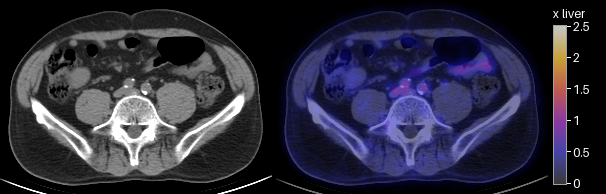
FDG PET/CT, axial view; left: CT; right: fused PET/CT.
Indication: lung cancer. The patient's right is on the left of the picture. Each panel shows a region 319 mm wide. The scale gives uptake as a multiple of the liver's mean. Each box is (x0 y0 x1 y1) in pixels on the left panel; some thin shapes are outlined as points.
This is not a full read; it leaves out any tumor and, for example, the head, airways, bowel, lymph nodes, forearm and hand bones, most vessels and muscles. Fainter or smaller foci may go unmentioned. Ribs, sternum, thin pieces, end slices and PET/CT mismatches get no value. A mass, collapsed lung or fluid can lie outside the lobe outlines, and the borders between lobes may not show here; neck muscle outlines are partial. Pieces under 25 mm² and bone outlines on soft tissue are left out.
Lower abdomen, at the iliac crests.
[{"structure": "left common iliac artery", "location": "(141 83 151 93)"}, {"structure": "right common iliac artery", "location": "(123 79 134 88)"}, {"structure": "left common iliac vein", "location": "(126 89 137 93)"}, {"structure": "right common iliac vein", "location": "(113 88 124 97)"}, {"structure": "left paraspinal muscles", "location": "(140 146 173 173)", "uptake": "about 0.3 x liver"}, {"structure": "right paraspinal muscles", "location": "(93 142 128 174)", "uptake": "about 0.3 x liver"}, {"structure": "left gluteus medius", "location": "outline 225,125 226,129 224,131 201,147 196,148 197,144 205,136"}, {"structure": "right gluteus medius", "location": "(45 129 70 148)"}, {"structure": "left psoas muscle", "location": "(157 84 193 121)", "uptake": "about 0.3 x liver"}, {"structure": "right psoas muscle", "location": "(76 90 110 123)", "uptake": "about 0.3 x liver"}, {"structure": "left iliac bone", "location": "outline 241,95 243,103 239,111 204,133 189,152 178,160 176,147 181,140 212,120", "uptake": "about 0.3 x liver"}, {"structure": "right iliac bone", "location": "outline 33,100 86,142 91,150 87,160 58,131 37,120 32,108", "uptake": "about 0.4 x liver"}, {"structure": "vertebra", "location": "outline 129,96 147,99 159,119 174,128 172,130 161,126 155,130 152,140 139,148 136,164 131,163 127,147 111,132 93,131 97,126 106,123 117,104", "uptake": "about 0.4 x liver"}]